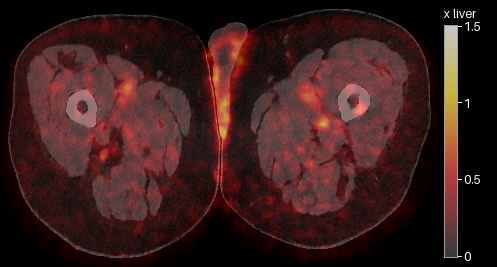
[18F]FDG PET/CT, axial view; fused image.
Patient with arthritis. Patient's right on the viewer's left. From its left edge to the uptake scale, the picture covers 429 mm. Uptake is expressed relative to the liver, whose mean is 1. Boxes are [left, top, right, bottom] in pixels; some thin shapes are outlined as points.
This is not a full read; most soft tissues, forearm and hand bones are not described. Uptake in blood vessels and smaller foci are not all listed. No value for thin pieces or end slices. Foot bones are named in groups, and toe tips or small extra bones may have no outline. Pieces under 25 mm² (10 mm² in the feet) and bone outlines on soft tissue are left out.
The slice passes through the thighs.
Left femur, [338, 83, 370, 120], mean uptake 0.2 times the liver's. The right femur is at [66, 89, 97, 126], mean uptake 0.2 times the liver's.